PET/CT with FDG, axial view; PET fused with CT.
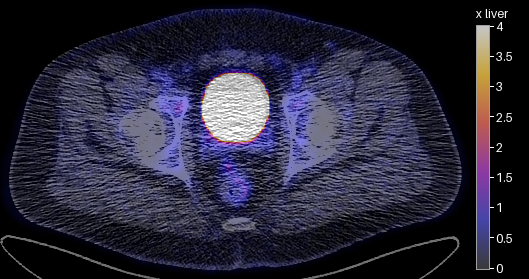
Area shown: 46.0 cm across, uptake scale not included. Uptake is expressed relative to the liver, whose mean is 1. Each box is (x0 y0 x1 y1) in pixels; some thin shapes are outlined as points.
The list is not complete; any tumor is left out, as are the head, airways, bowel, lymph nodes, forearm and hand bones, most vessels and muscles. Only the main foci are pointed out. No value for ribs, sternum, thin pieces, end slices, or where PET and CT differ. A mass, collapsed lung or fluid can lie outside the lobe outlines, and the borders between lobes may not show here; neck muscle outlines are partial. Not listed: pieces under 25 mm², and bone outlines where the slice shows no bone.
Pelvis.
[{"structure": "urinary bladder", "location": "(203 74 264 136)", "uptake": "peak above 4 times the liver's mean, the top of the scale"}, {"structure": "left external iliac or femoral artery", "location": "(303 67 311 75)"}, {"structure": "right external iliac or femoral artery", "location": "(152 71 160 78)"}, {"structure": "left external iliac or femoral vein", "location": "(290 73 302 87)"}, {"structure": "right external iliac or femoral vein", "location": "(161 74 172 86)"}, {"structure": "left gluteus maximus", "location": "(272 142 428 232)", "uptake": "mean uptake 0.2 times the liver's"}, {"structure": "right gluteus maximus", "location": "(56 157 205 236)", "uptake": "mean uptake 0.2 times the liver's"}, {"structure": "left gluteus medius", "location": "(364 84 405 156)", "uptake": "mean uptake 0.2 times the liver's"}, {"structure": "right gluteus medius", "location": "(61 99 95 156)", "uptake": "mean uptake 0.2 times the liver's"}, {"structure": "left gluteus minimus", "location": "(347 84 375 150)", "uptake": "mean uptake 0.2 times the liver's"}, {"structure": "right gluteus minimus", "location": "(92 120 115 149)"}, {"structure": "left iliopsoas", "location": "(307 60 349 96)", "uptake": "mean uptake 0.3 times the liver's"}, {"structure": "right iliopsoas", "location": "(115 68 149 96)", "uptake": "mean uptake 0.3 times the liver's"}, {"structure": "left hip bone around the acetabulum", "location": "(281 91 335 179)", "uptake": "mean uptake 0.5 times the liver's"}, {"structure": "right hip bone around the acetabulum", "location": "(139 96 188 181)", "uptake": "mean uptake 0.6 times the liver's"}, {"structure": "coccyx or lowest sacrum", "location": "(224 217 252 230)"}, {"structure": "left femur", "location": "(305 104 343 147)", "uptake": "mean uptake 0.2 times the liver's"}, {"structure": "right femur", "location": "(118 107 165 158)", "uptake": "mean uptake 0.2 times the liver's"}]